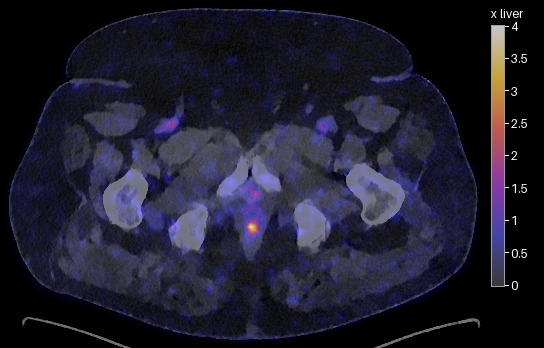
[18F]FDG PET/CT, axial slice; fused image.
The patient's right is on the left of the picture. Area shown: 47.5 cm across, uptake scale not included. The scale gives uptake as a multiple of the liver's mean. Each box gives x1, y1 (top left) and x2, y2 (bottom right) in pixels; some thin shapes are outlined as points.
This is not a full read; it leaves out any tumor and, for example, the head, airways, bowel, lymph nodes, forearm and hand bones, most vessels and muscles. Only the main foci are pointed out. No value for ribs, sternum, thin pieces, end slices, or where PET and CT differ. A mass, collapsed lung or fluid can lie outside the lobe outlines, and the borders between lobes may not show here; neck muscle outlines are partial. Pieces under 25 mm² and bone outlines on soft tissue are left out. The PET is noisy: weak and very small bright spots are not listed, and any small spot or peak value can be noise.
The slice passes through the pelvis.
On this slice:
Left gluteus maximus: x1=277 y1=218 x2=436 y2=307; mean uptake 0.2 times the liver's
Right gluteus maximus: x1=63 y1=228 x2=225 y2=312; mean uptake 0.2 times the liver's
Left iliopsoas: x1=343 y1=136 x2=365 y2=161; mean uptake 0.1 times the liver's
Right iliopsoas: x1=132 y1=145 x2=151 y2=169; mean uptake 0.2 times the liver's
Left ischium: x1=295 y1=203 x2=326 y2=246; mean uptake 0.3 times the liver's
Left pubic bone: x1=252 y1=157 x2=281 y2=192; mean uptake 0.6 times the liver's
Right ischium: x1=170 y1=206 x2=208 y2=251; mean uptake 0.3 times the liver's
Right pubic bone: x1=216 y1=158 x2=248 y2=197; mean uptake 0.6 times the liver's
Left femur: x1=347 y1=163 x2=404 y2=225; mean uptake 0.3 times the liver's
Right femur: x1=103 y1=169 x2=148 y2=229; mean uptake 0.3 times the liver's
There is increased uptake outside the named organs at x1=247 y1=222 x2=256 y2=232 (peak above 4 times the liver's mean, the top of the scale).